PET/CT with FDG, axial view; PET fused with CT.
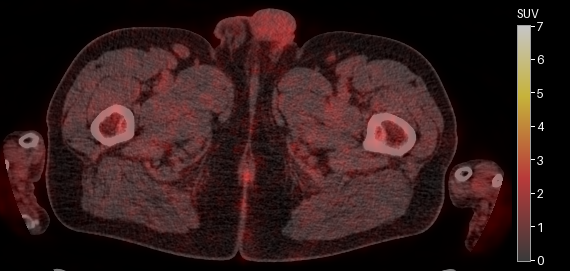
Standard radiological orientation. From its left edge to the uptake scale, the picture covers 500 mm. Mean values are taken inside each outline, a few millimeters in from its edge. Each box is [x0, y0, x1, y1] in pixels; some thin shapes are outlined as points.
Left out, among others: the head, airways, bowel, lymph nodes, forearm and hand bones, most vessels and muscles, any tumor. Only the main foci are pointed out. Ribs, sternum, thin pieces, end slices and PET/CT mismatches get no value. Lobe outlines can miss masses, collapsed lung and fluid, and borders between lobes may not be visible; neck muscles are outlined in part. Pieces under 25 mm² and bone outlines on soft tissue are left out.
Upper thighs.
The left gluteus maximus is at [289, 169, 408, 238], SUVmean about 0.6. Right gluteus maximus [87, 161, 194, 229]: SUVmean about 0.6. Left femur, [363, 113, 415, 155], SUVmean about 1.4. The right femur is at [91, 104, 134, 145], SUVmean about 1.4.